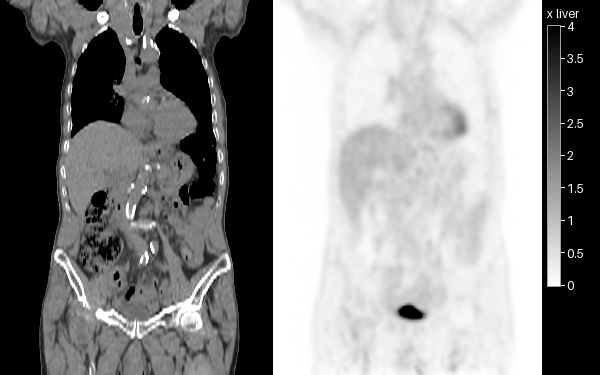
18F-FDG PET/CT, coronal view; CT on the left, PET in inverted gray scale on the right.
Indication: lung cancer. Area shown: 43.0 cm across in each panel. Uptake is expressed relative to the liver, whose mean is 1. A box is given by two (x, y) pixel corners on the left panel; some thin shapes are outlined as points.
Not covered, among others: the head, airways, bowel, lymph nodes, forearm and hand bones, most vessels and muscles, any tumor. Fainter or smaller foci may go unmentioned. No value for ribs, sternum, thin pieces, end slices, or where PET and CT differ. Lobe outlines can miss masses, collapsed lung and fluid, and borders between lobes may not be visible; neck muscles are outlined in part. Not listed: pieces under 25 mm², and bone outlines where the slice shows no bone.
The plane lies in the middle of the trunk.
| Structure | Location | Uptake |
|---|---|---|
| urinary bladder | (120, 306)-(154, 321) | peak over 4 x liver, where the scale ends |
| liver | (66, 122)-(145, 218) and (156, 144)-(162, 146) | here 1.0 times the whole liver's mean |
| right lower lobe | (103, 116)-(116, 121) | - |
| right middle lobe | (72, 91)-(122, 130) | mean uptake 0.2 times the liver's |
| left upper lobe | (156, 28)-(214, 140) | mean uptake 0.2 times the liver's |
| right upper lobe | (73, 28)-(125, 93) | mean uptake 0.2 times the liver's |
| pancreas | (156, 166)-(171, 180) | mean uptake 0.6 times the liver's |
| stomach | (160, 144)-(193, 190) | mean uptake 0.6 times the liver's |
| left thyroid lobe | (144, 9)-(151, 27) | - |
| right thyroid lobe | (121, 6)-(132, 30) | - |
| myocardium | outline (167, 100) (181, 100) (190, 109) (196, 122) (193, 133) (179, 136) (178, 140) (163, 140) (162, 136) (156, 136) (152, 127) (154, 122) (155, 127) (162, 131) (163, 134) (182, 134) (183, 131) (187, 131) (191, 127) (191, 122) (186, 112) (179, 105) (169, 105) | peak uptake 2.1 times the liver's mean |
| left atrium | (136, 94)-(145, 105) and (152, 106)-(161, 118) | - |
| right atrium | (122, 103)-(149, 133) | mean uptake 0.9 times the liver's |
| left ventricle | (155, 103)-(190, 133) | mean uptake 1.1 times the liver's |
| aorta | (126, 169)-(149, 215) and (141, 47)-(158, 61) | mean uptake 0.8 times the liver's |
| left common iliac artery | (150, 241)-(158, 252) | - |
| left iliac artery | (169, 287)-(172, 296) | - |
| right iliac artery | (140, 253)-(147, 265) and (107, 284)-(109, 290) | - |
| left external iliac or femoral vein | (163, 294)-(171, 305) | - |
| right iliac vein | (108, 287)-(111, 299) | - |
| right common iliac vein | (136, 250)-(140, 252) | - |
| inferior vena cava | outline (122, 181) (125, 181) (125, 218) (129, 230) (136, 234) (136, 240) (132, 240) (132, 237) (124, 233) (120, 227) (119, 212) (123, 205) | - |
| pulmonary artery | (132, 69)-(158, 86) | mean uptake 0.8 times the liver's |
| left gluteus medius | (219, 275)-(233, 318) | mean uptake 0.2 times the liver's |
| right gluteus medius | (45, 278)-(58, 311) | mean uptake 0.2 times the liver's |
| left gluteus minimus | (207, 278)-(220, 321) | mean uptake 0.2 times the liver's |
| right gluteus minimus | (58, 266)-(68, 305) | mean uptake 0.2 times the liver's |
| left iliopsoas | outline (165, 244) (175, 258) (178, 259) (186, 281) (189, 281) (202, 269) (208, 269) (210, 266) (209, 271) (195, 284) (190, 296) (187, 299) (183, 299) (182, 302) (175, 302) (172, 296) and (187, 334)-(201, 349) | mean uptake 0.3 times the liver's |
| right iliopsoas | (75, 269)-(110, 305) and (71, 325)-(93, 346) | mean uptake 0.4 times the liver's |
| left ilium, acetabulum and pubic bone | outline (224, 253) (228, 256) (229, 268) (212, 278) (211, 283) (203, 294) (199, 308) (185, 308) (178, 324) (156, 324) (143, 336) (137, 336) (137, 322) (146, 322) (147, 319) (152, 319) (153, 316) (159, 316) (163, 309) (168, 309) (169, 306) (176, 306) (177, 303) (184, 303) (185, 300) (189, 300) (199, 281) (205, 277) (210, 269) (218, 265) | mean uptake 0.3 times the liver's |
| right ilium | outline (56, 250) (63, 250) (69, 259) (73, 271) (82, 284) (88, 308) (78, 299) (74, 287) (67, 277) (67, 272) (54, 258) | mean uptake 0.4 times the liver's |
| right hip bone | (96, 309)-(135, 336) | mean uptake 0.5 times the liver's |
| left clavicle | (169, 9)-(178, 21) | - |
| right clavicle | (97, 12)-(107, 24) | - |
| left femur | (180, 309)-(201, 330) | mean uptake 0.1 times the liver's |
| right ribs | (96, 28)-(106, 36) and (82, 44)-(85, 52) and (73, 66)-(76, 74) and (68, 84)-(72, 93) and (67, 106)-(70, 111) and (68, 122)-(72, 130) and (65, 141)-(68, 152) and (61, 166)-(64, 177) and (62, 187)-(65, 196) and (66, 203)-(69, 208) | - |
| left ribs | (169, 25)-(179, 30) and (191, 41)-(195, 46) and (202, 59)-(206, 68) and (208, 78)-(212, 86) and (210, 97)-(214, 105) and (212, 112)-(216, 121) and (213, 128)-(217, 140) and (218, 150)-(222, 161) and (220, 172)-(223, 183) and (217, 197)-(220, 205) | - |